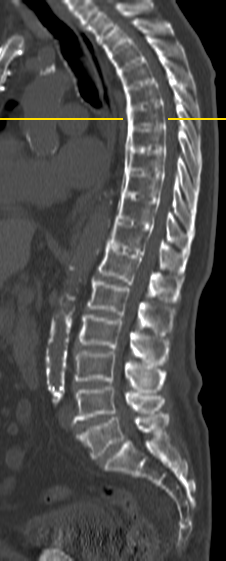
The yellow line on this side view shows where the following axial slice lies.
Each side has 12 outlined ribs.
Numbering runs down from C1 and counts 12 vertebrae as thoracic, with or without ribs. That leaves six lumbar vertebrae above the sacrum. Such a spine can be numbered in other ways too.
Level: T7.
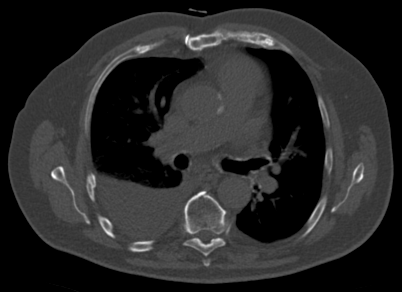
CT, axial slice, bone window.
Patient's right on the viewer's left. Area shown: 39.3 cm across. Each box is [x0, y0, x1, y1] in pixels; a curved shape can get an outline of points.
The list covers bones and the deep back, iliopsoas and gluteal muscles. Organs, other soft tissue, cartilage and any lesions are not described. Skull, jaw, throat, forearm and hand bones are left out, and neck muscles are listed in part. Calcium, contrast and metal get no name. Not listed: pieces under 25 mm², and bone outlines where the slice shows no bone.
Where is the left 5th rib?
At [318, 96, 328, 128].
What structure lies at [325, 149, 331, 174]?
Left 6th rib.
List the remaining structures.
Sternum: [184, 30, 222, 50]
Left deep back muscles: [212, 249, 250, 265]
Left 7th rib: [301, 196, 325, 237]
Right 4th rib: outline 138,45 150,45 150,49 124,58 103,78 94,95 90,118 84,131 87,102 95,82 115,58
Right deep back muscles: [160, 249, 199, 265]
T7 vertebra: [184, 192, 224, 234] and [182, 238, 224, 254]
Left 4th rib: [248, 33, 291, 54]
Left 8th rib: [225, 231, 229, 237]
Right 5th rib: [87, 173, 94, 200]
Right scapula: outline 58,166 63,168 66,181 74,193 75,203 86,215 88,222 76,210 69,189 63,183 52,178 51,171
Right 6th rib: [98, 216, 114, 237]
Part of T6: [202, 260, 209, 266]
Left scapula: [332, 163, 363, 210]
Right 7th rib: [131, 241, 153, 251]